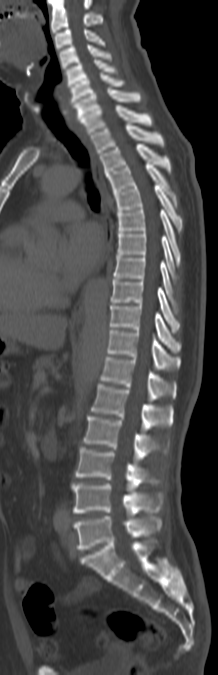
Sagittal CT following the curve of the spine, bone window.
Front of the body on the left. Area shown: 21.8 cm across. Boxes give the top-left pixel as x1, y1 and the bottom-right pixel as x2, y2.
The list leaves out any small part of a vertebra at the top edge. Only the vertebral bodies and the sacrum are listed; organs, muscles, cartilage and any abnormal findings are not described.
Vertebral levels from the top down:
C2: x1=51 y1=0 x2=68 y2=32 (cut by the top edge)
C3: x1=56 y1=32 x2=71 y2=45
C4: x1=60 y1=49 x2=77 y2=64
C5: x1=67 y1=66 x2=83 y2=83
C6: x1=71 y1=79 x2=89 y2=98
C7: x1=78 y1=98 x2=97 y2=113
T1: x1=82 y1=111 x2=103 y2=130
T2: x1=93 y1=132 x2=111 y2=149
T3: x1=102 y1=151 x2=121 y2=170
T4: x1=109 y1=170 x2=131 y2=191
T5: x1=115 y1=189 x2=140 y2=209
T6: x1=118 y1=212 x2=145 y2=230
T7: x1=118 y1=234 x2=145 y2=254
T8: x1=115 y1=258 x2=145 y2=278
T9: x1=112 y1=282 x2=142 y2=302
T10: x1=111 y1=306 x2=140 y2=326
T11: x1=109 y1=330 x2=137 y2=353
T12: x1=102 y1=358 x2=133 y2=383
L1: x1=93 y1=387 x2=127 y2=414
L2: x1=85 y1=417 x2=119 y2=445
L3: x1=78 y1=449 x2=111 y2=476
L4: x1=73 y1=483 x2=110 y2=512
L5: x1=76 y1=518 x2=111 y2=548
Sacrum and coccyx: x1=79 y1=540 x2=193 y2=650